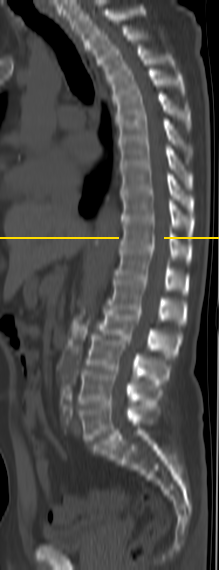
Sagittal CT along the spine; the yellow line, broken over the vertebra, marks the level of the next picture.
The line runs through the body of T11.
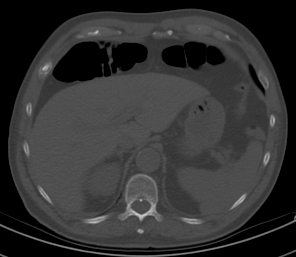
Axial CT, bone window.
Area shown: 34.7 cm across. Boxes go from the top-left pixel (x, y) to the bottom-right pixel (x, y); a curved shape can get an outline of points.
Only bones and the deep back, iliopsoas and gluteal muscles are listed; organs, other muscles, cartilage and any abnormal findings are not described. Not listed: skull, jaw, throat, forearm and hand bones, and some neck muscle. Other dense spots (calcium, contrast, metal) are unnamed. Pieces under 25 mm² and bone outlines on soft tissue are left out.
Part of T10: (138, 229) to (142, 233). T11 at (118, 174) to (162, 220). The left rib 7 is at (262, 84) to (267, 89). Left rib 8: (270, 115) to (274, 127). The left rib 9 is at (263, 152) to (269, 165). Left rib 10 at (230, 194) to (246, 209). Left rib 11: (181, 218) to (202, 223). Right rib 8: (26, 103) to (31, 115). Right rib 9 at (24, 142) to (28, 156). The right rib 10 is at (38, 186) to (51, 203). The right rib 11 is at (84, 215) to (108, 223). Left paraspinal muscles at (145, 219) to (193, 236). Right paraspinal muscles at (90, 219) to (136, 234).